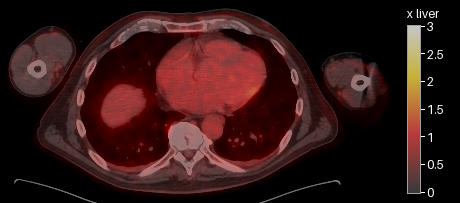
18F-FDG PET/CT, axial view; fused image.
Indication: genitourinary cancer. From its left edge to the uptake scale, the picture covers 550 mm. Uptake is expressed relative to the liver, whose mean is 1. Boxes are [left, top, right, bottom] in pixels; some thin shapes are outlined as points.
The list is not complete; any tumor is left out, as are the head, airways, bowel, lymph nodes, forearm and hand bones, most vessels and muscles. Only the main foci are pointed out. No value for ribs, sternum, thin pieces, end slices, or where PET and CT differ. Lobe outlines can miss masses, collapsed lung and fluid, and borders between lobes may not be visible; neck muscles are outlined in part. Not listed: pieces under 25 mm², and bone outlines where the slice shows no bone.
Level of the lung bases and upper abdomen.
Outlined structures:
Liver: [110, 93, 129, 117]
Left lower lobe: [214, 101, 293, 163]; mean uptake 0.4 times the liver's
Right lower lobe: [81, 84, 181, 169]; mean uptake 0.4 times the liver's
Right middle lobe: [89, 34, 182, 92]; mean uptake 0.3 times the liver's
Left upper lobe: outline 227,29 267,41 278,52 285,64 295,93 294,106 252,99 265,81 264,62 256,51 220,32; mean uptake 0.3 times the liver's
Myocardium: outline 241,50 251,50 259,54 265,62 266,75 261,88 249,100 237,106 229,106 225,102 236,100 248,92 258,78 259,67 248,56 239,58 225,69 215,66 217,62; mean uptake 0.9 times the liver's
Left atrium: [188, 85, 221, 111]; mean uptake 0.9 times the liver's
Right atrium: [157, 49, 194, 105]; mean uptake 0.9 times the liver's
Left ventricle: [205, 57, 258, 101]; mean uptake 1.0 times the liver's
Right ventricle: [195, 38, 241, 62]; mean uptake 0.8 times the liver's
Aorta: [202, 116, 223, 139] and [194, 62, 205, 76]; mean uptake 0.9 times the liver's
Left deep back muscles: [193, 163, 223, 177]; mean uptake 0.3 times the liver's
Right deep back muscles: [156, 164, 185, 178]; mean uptake 0.3 times the liver's
Left humerus: [351, 75, 370, 90]; mean uptake 0.2 times the liver's
Right humerus: [28, 60, 46, 77]; mean uptake 0.2 times the liver's
Sternum: [167, 21, 201, 31]
Vertebrae (parts of two levels): [171, 124, 201, 149] and [194, 151, 203, 158] and [174, 152, 184, 159] and [179, 159, 198, 174]
Right ribs: [111, 31, 126, 47] and [85, 59, 95, 76] and [78, 90, 83, 104] and [77, 119, 84, 136] and outline 171,147 175,153 164,166 148,174 141,176 139,174 160,160 and [89, 150, 107, 169]
Left ribs: [271, 38, 284, 54] and [290, 69, 297, 83] and [296, 99, 301, 114] and [278, 130, 290, 152] and outline 208,143 210,143 208,148 214,155 243,171 230,170 212,163 201,151 201,147